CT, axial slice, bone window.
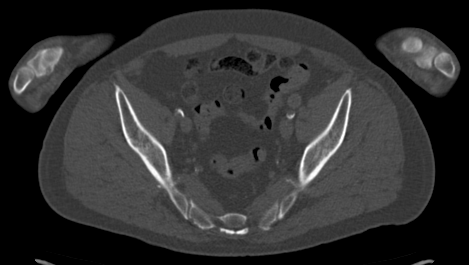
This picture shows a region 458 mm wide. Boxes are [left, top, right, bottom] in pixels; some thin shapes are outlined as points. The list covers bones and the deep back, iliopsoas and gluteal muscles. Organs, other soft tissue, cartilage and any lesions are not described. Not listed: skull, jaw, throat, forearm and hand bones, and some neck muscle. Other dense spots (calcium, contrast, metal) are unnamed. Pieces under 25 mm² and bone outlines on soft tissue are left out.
Pelvis.
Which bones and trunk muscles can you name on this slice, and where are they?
| Structure | Location |
|---|---|
| left iliac bone | outline 348,88 352,96 343,141 306,187 296,193 289,209 282,215 280,203 294,190 291,182 299,176 303,151 328,124 340,97 |
| right iliac bone | outline 114,85 122,89 139,121 166,151 176,189 187,200 186,212 177,209 167,191 157,185 159,183 145,163 126,142 |
| sacrum | [217, 213, 247, 235] and [188, 200, 215, 229] and [259, 203, 281, 230] |
| left gluteus maximus | outline 387,180 395,186 395,193 384,204 313,225 284,238 276,235 280,225 309,210 320,200 |
| right gluteus maximus | outline 68,176 96,180 152,200 184,220 193,235 190,238 170,235 94,209 71,192 66,181 |
| left gluteus medius | [314, 94, 399, 193] |
| right gluteus medius | [66, 97, 149, 189] |
| left gluteus minimus | outline 362,91 372,94 363,135 343,161 330,165 331,157 347,139 353,100 |
| right gluteus minimus | outline 102,89 109,91 119,133 141,160 144,170 122,158 106,139 100,122 99,94 |
| left iliopsoas muscle | [296, 76, 349, 138] |
| right iliopsoas muscle | [119, 79, 173, 139] |